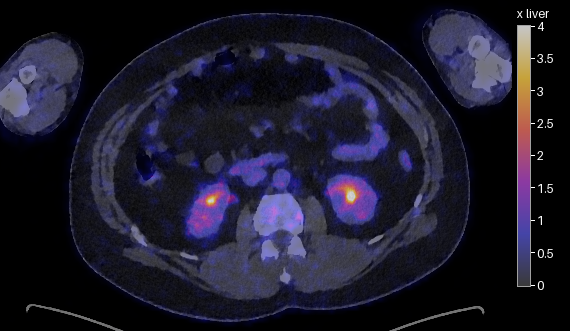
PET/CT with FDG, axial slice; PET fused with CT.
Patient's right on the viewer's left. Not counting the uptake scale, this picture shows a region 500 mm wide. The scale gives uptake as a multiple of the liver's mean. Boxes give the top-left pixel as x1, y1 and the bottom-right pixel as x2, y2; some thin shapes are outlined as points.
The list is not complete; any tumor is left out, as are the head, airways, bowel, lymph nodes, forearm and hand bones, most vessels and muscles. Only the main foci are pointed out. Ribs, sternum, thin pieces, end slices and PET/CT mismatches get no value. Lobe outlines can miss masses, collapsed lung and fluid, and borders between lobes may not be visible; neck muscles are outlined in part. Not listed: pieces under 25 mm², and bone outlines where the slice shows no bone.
Abdomen.
Left kidney x1=328 y1=175 x2=375 y2=223: mean uptake 1.7 times the liver's. Right kidney, x1=187 y1=184 x2=229 y2=237, mean uptake 1.6 times the liver's. Aorta, x1=273 y1=169 x2=289 y2=186, mean uptake 0.9 times the liver's. Inferior vena cava at x1=242 y1=169 x2=266 y2=184. Left deep back muscles, x1=294 y1=245 x2=364 y2=289, mean uptake 0.2 times the liver's. Right deep back muscles, x1=204 y1=256 x2=277 y2=296, mean uptake 0.2 times the liver's. Left psoas, x1=303 y1=197 x2=325 y2=233, mean uptake 0.1 times the liver's. Right psoas, x1=237 y1=206 x2=253 y2=241, mean uptake 0.3 times the liver's. The left humerus is at x1=473 y1=75 x2=496 y2=89. Vertebrae (parts of two levels), x1=255 y1=195 x2=306 y2=260 and x1=269 y1=245 x2=277 y2=257 and x1=288 y1=245 x2=297 y2=254 and x1=281 y1=273 x2=289 y2=281, mean uptake 0.8 times the liver's. The right ribs are at x1=131 y1=225 x2=145 y2=244 and x1=180 y1=253 x2=196 y2=258. Left ribs: x1=414 y1=194 x2=420 y2=205 and x1=369 y1=234 x2=382 y2=242.
On PET there is increased uptake at x1=337 y1=184 x2=359 y2=204, in or next to the left kidney (peak over 4 x liver, where the scale ends). On PET there is increased uptake at x1=205 y1=192 x2=220 y2=206, in or next to the right kidney (peak over 4 x liver, where the scale ends).